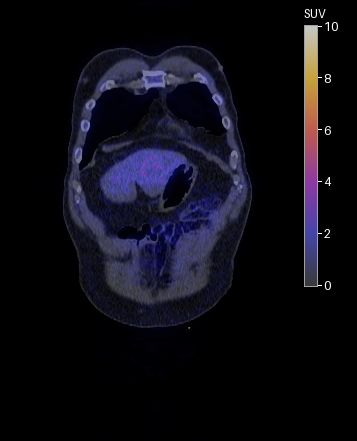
PET/CT with FDG, coronal slice; fused image.
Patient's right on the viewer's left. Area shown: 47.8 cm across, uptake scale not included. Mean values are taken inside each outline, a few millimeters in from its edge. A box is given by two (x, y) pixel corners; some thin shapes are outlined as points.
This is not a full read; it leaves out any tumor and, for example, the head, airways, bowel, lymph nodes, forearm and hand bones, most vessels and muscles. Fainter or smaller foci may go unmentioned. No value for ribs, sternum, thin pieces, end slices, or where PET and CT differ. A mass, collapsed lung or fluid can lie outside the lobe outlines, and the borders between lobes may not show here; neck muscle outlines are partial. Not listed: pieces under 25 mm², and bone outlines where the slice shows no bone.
The plane lies in the front part of the trunk.
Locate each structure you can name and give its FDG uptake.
| Structure | Location | Uptake |
|---|---|---|
| liver | (99, 148)-(186, 204) | SUVmean about 1.8 |
| right middle lobe | outline (142, 101) (150, 102) (146, 112) (142, 114) (133, 127) (130, 130) (124, 128) (117, 134) (110, 134) (96, 143) (91, 157) (80, 168) (82, 150) (90, 127) (93, 109) (127, 107) | SUVmean about 0.2 |
| left upper lobe | (167, 83)-(225, 134) | SUVmean about 0.3 |
| right upper lobe | (94, 88)-(156, 108) | SUVmean about 0.2 |
| stomach | (157, 161)-(196, 213) | SUVmean about 0.4 |
| sternum | (142, 69)-(164, 89) | - |
| right ribs | (99, 81)-(111, 89) and (85, 99)-(93, 108) and (81, 120)-(88, 130) and (75, 148)-(81, 162) | - |
| left ribs | (198, 73)-(205, 82) and (213, 94)-(222, 104) and (223, 116)-(229, 128) and (232, 150)-(236, 155) | - |